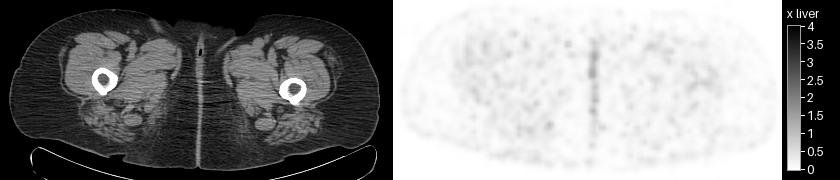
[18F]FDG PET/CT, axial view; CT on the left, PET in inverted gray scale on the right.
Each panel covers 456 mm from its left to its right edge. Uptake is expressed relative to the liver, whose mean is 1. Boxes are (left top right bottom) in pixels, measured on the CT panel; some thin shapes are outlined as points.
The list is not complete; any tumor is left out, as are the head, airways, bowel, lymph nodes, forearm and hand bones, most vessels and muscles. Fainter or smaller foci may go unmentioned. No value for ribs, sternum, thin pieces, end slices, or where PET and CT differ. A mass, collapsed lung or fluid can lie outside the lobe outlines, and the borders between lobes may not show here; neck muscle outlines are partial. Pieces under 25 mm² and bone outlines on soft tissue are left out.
Level of the upper thighs, below the pelvic bones.
| Structure | Location | Uptake |
|---|---|---|
| left gluteus maximus | (270 111 317 143) | mean uptake 0.2 times the liver's |
| right gluteus maximus | (84 105 131 141) | mean uptake 0.3 times the liver's |
| left femur | (279 78 306 103) | mean uptake 0.4 times the liver's |
| right femur | (92 67 117 94) | mean uptake 0.4 times the liver's |